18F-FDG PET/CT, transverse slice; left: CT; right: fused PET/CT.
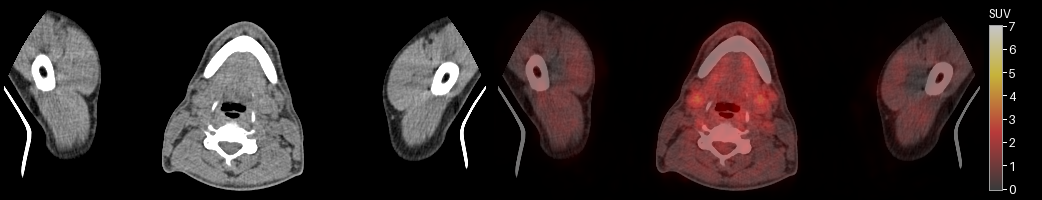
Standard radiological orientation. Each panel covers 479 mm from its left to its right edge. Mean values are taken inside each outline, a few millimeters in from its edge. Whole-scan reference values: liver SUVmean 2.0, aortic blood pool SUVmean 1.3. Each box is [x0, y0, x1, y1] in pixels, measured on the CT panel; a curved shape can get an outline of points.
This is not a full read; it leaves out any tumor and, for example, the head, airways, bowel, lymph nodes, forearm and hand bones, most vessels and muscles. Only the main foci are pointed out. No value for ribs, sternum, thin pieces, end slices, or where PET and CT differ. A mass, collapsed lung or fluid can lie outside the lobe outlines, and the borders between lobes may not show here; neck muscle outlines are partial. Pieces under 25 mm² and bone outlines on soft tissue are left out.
Level of the middle cervical spine.
[{"structure": "left humerus", "location": "[432, 61, 458, 94]", "uptake": "SUVmean about 0.8"}, {"structure": "right humerus", "location": "[32, 54, 54, 90]", "uptake": "SUVmean about 0.8"}, {"structure": "cervical vertebra", "location": "[204, 126, 257, 163]", "uptake": "SUVmean about 1.5"}]
Focal uptake at the level of the middle of the neck, right of the midline, in front of the spine, at [199, 94, 207, 102]: peak SUV 3.1 in this picture. There is a focus of increased uptake at the level of the middle of the neck, left of the midline, in front of the spine (peak SUV 3.1 in this picture), at [264, 95, 269, 103].